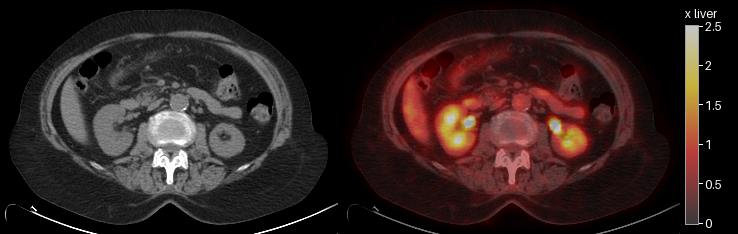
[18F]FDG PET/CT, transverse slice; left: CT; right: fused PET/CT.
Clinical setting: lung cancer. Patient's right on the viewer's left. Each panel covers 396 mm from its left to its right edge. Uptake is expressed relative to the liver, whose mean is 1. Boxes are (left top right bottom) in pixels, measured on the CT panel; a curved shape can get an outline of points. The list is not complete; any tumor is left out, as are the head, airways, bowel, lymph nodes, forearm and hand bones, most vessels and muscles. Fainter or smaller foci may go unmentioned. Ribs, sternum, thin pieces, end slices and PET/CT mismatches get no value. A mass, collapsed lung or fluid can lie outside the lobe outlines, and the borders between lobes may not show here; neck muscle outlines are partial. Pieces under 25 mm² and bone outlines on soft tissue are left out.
Abdomen.
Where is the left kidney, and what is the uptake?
At (209 122 244 156); mean uptake 1.3 times the liver's.
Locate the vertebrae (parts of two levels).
At (152 112 187 123) and (152 149 162 166) and (179 150 187 168) and (158 156 181 183).
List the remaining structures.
Left rib: (238 166 246 170)
Aorta: (169 94 188 110); mean uptake 0.8 times the liver's
Liver: (61 79 87 143); here 1.0 times the whole liver's mean
Left psoas: (195 126 206 153)
Stomach: (149 52 161 60)
Left deep back muscles: (176 163 220 194); mean uptake 0.3 times the liver's
Pancreas: (136 89 157 105)
Right psoas: (134 125 147 154)
Inferior vena cava: (148 99 160 108)
Right kidney: (93 104 133 155); mean uptake 1.7 times the liver's
Right deep back muscles: (116 164 162 193); mean uptake 0.4 times the liver's
Increased uptake in or close to the left kidney lies at (208 120 217 132) and (223 139 228 143); highest among them: peak above 2.5 times the liver's mean, the top of the scale. Increased uptake in or close to the right kidney lies at (103 112 113 124), (111 135 120 144) and (122 117 132 127); highest among them: peak above 2.5 times the liver's mean, the top of the scale.